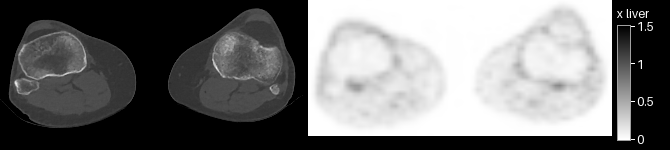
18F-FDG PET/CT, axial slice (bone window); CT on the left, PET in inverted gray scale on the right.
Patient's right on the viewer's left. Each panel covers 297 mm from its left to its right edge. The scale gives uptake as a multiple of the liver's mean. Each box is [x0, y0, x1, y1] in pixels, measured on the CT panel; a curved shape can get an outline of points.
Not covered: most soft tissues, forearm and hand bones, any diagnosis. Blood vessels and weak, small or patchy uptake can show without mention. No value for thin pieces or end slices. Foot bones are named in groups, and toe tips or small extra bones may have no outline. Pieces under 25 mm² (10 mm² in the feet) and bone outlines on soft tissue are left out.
Level of the knees.
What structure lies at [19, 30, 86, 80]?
Right tibia, mean uptake 0.1 times the liver's.
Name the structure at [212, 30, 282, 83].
Left tibia, mean uptake 0.1 times the liver's.
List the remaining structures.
Left fibula: [269, 83, 281, 94]
Right fibula: [13, 75, 38, 94]; mean uptake 0.1 times the liver's